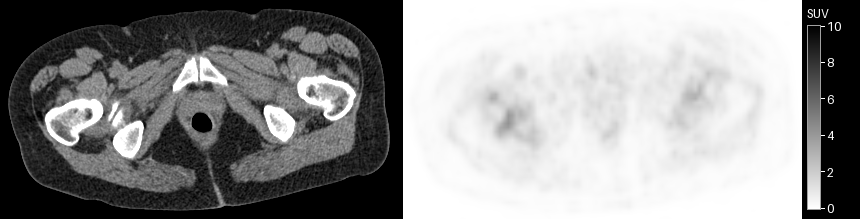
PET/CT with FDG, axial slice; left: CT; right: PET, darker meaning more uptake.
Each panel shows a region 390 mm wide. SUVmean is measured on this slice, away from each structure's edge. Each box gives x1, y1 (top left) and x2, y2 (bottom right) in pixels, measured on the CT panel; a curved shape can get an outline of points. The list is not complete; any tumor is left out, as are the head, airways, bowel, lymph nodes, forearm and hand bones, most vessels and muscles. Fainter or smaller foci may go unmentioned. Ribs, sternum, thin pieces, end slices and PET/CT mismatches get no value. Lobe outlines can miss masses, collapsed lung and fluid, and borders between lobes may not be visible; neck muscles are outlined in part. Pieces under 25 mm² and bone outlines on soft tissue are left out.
Pelvic level.
The left gluteus maximus is at x1=235 y1=121 x2=352 y2=181, SUVmean 0.7. Right gluteus maximus x1=62 y1=148 x2=192 y2=190: SUVmean 0.6. Left iliopsoas x1=289 y1=53 x2=314 y2=72: SUVmean 1.2. Right iliopsoas x1=79 y1=73 x2=106 y2=95: SUVmean 1.1. Left ischium x1=264 y1=105 x2=294 y2=141: SUVmean 1.5. Left pubic bone, x1=199 y1=56 x2=226 y2=86, SUVmean 1.2. Right ischium x1=113 y1=121 x2=143 y2=158: SUVmean 1.7. Right pubic bone x1=173 y1=58 x2=197 y2=92: SUVmean 1.6. The left femur is at x1=297 y1=75 x2=354 y2=120, SUVmean 0.7. Right femur x1=46 y1=98 x2=102 y2=145 and x1=109 y1=103 x2=117 y2=118: SUVmean 0.8.